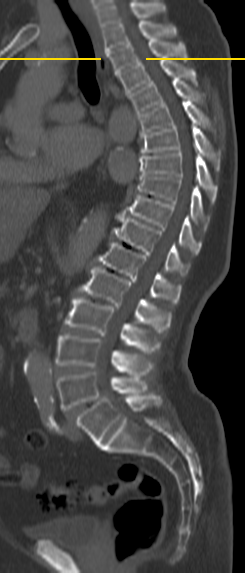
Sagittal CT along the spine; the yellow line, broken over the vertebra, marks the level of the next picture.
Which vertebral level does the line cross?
Level: T3.
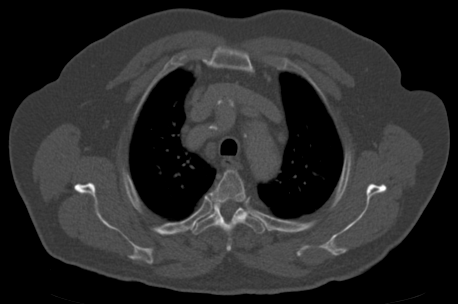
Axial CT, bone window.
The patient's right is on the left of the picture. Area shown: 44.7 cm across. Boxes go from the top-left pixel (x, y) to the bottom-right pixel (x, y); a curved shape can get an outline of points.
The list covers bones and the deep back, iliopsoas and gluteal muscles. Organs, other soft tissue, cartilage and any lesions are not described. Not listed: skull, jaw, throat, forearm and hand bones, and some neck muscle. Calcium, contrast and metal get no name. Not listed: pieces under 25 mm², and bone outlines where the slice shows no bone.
T3 at (211, 170) to (245, 201) and (226, 221) to (238, 235) and (226, 238) to (230, 249). Part of T4 at outline (217, 202) (225, 229) (218, 224) (213, 224) (198, 234) (194, 234) (193, 230) (196, 225) (202, 219) (213, 214) (214, 205) and (233, 208) to (264, 232). Left rib 2 at outline (283, 59) (287, 59) (291, 64) (301, 65) (322, 91) (326, 101) (323, 100) (315, 87) (296, 70) (277, 69) (283, 63). Left rib 3 at outline (347, 153) (349, 153) (349, 173) (347, 174) (346, 186) (338, 201) (331, 207) (342, 177) (343, 162). The left rib 4 is at outline (248, 198) (253, 209) (272, 218) (297, 224) (313, 223) (292, 232) (268, 229) (245, 207). The right rib 2 is at (134, 58) to (181, 117). Right rib 3 at (123, 171) to (139, 210). The right rib 4 is at outline (207, 195) (210, 210) (191, 229) (172, 234) (160, 234) (154, 229) (170, 222) (185, 221) (201, 207). The sternum is at (208, 45) to (251, 70). Left scapula: outline (370, 184) (383, 184) (386, 188) (383, 192) (374, 194) (363, 215) (335, 238) (336, 246) (344, 251) (333, 254) (317, 247) (359, 216) (365, 208) (366, 190) and (298, 245) to (314, 255). The right scapula is at outline (87, 183) (94, 185) (97, 210) (101, 217) (110, 225) (117, 228) (134, 244) (142, 248) (150, 249) (152, 258) (150, 262) (132, 258) (130, 256) (133, 253) (131, 244) (120, 232) (109, 228) (99, 219) (95, 212) (93, 198) (89, 194) (82, 194) (74, 189) (76, 184). The left paraspinal muscles are at (234, 228) to (269, 250). Right paraspinal muscles: (190, 228) to (222, 257).